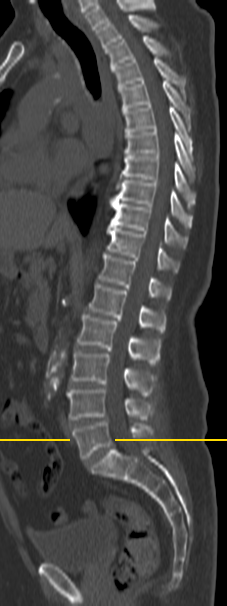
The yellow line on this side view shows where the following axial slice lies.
The slice is at L5.
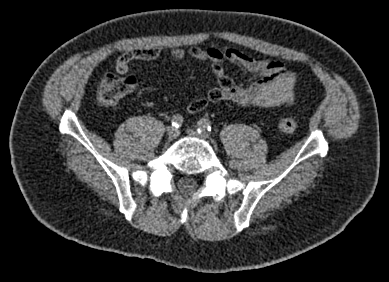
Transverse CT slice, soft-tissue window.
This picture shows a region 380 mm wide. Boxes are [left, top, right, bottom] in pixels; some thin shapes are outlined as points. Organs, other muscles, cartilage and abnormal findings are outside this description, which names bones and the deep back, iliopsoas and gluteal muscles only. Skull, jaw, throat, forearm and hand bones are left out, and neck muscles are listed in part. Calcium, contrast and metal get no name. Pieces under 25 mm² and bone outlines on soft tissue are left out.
L5 vertebra at [149, 137, 225, 173] and [201, 183, 222, 199] and [155, 178, 169, 194]. Left ilium: outline 315,129 319,129 325,138 326,153 323,156 312,154 296,164 258,198 248,225 236,231 235,212 243,204 244,189 250,181 271,180 285,171. Right ilium: outline 66,109 74,112 78,125 91,144 107,160 128,171 129,191 135,203 129,221 119,211 115,183 95,155 72,134 59,130 59,121. The sacrum is at [218, 180, 245, 193] and [132, 171, 148, 185] and [150, 174, 163, 184]. Left deep back muscles: [192, 203, 231, 239]. Right deep back muscles: [138, 195, 178, 233]. Left gluteus medius at [255, 155, 320, 217]. The right gluteus medius is at [61, 137, 115, 200]. Left iliopsoas: [221, 125, 305, 179]. Right iliopsoas: [84, 117, 162, 164].